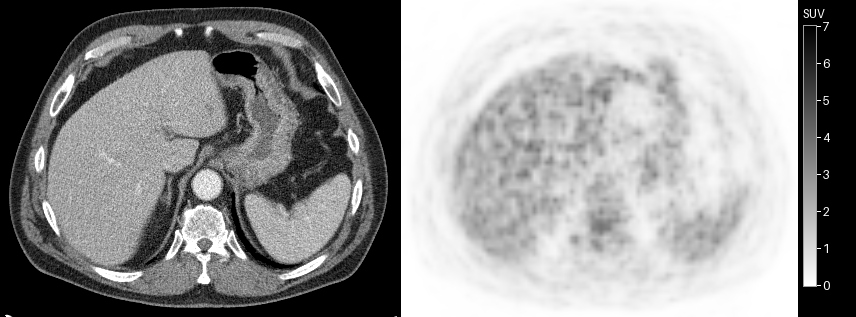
[18F]FDG PET/CT, transverse slice; CT on the left, PET in inverted gray scale on the right.
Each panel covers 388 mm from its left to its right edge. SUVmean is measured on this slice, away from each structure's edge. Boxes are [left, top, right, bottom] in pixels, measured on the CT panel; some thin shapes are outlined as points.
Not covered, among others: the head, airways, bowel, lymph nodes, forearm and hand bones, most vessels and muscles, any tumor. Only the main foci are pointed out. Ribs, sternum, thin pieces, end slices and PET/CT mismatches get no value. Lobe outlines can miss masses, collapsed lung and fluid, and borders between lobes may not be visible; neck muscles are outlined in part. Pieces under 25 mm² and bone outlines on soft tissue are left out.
Lower chest and upper abdomen.
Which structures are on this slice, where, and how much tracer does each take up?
[{"structure": "right adrenal", "location": "[162, 177, 171, 206]"}, {"structure": "liver", "location": "[48, 50, 228, 264]", "uptake": "mean SUV 2.1"}, {"structure": "lower lobe of the left lung", "location": "outline 232,205 238,219 239,229 248,243 260,256 269,262 282,265 281,267 272,266 256,258 246,249 237,232 236,222 232,216"}, {"structure": "spleen", "location": "[245, 174, 350, 263]", "uptake": "mean SUV 1.7, below the liver"}, {"structure": "stomach with its contents", "location": "[211, 50, 298, 186]", "uptake": "mean SUV 1.6, below the liver"}, {"structure": "aorta", "location": "[191, 170, 221, 199]", "uptake": "mean SUV 1.7, below the liver"}, {"structure": "IVC", "location": "[163, 154, 187, 172]", "uptake": "mean SUV 1.8, similar to the liver"}, {"structure": "left paraspinal muscles", "location": "[209, 260, 270, 292]", "uptake": "mean SUV 0.8"}, {"structure": "right paraspinal muscles", "location": "[143, 257, 198, 290]", "uptake": "mean SUV 0.8"}, {"structure": "vertebrae (parts of two levels)", "location": "[182, 205, 228, 256] and [196, 254, 210, 283]", "uptake": "mean SUV 2.6"}, {"structure": "right ribs", "location": "[49, 86, 70, 115] and [35, 148, 44, 170] and [43, 203, 59, 235] and [165, 232, 182, 259] and [95, 268, 141, 281]"}, {"structure": "left ribs", "location": "[322, 83, 341, 106] and [348, 131, 358, 153] and [353, 182, 361, 215] and [227, 232, 246, 259] and [280, 256, 324, 278]"}]